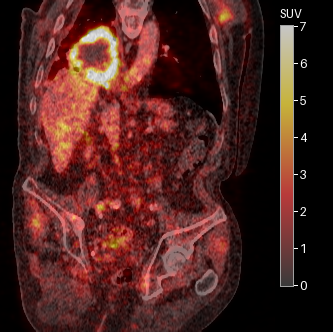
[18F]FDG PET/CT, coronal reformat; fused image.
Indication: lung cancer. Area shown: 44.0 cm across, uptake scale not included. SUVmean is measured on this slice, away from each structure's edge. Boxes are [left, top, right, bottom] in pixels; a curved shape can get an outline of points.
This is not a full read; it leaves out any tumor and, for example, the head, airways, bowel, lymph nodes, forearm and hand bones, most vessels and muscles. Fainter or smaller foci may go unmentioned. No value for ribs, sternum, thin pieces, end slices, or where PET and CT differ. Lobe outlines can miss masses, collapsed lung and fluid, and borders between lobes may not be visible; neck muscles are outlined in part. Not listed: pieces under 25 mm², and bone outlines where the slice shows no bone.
The plane lies in the middle of the trunk.
Structures:
Right adrenal gland: [97, 96, 104, 106] and [93, 107, 99, 115]
Right kidney: [85, 148, 90, 157]
Liver: [40, 75, 99, 172]; SUVmean about 2.9
Left lower lobe: [149, 0, 221, 121]; SUVmean about 0.4
Right lower lobe: outline 85,0 89,0 91,4 99,4 104,0 110,0 114,13 113,20 106,23 98,22 84,25 81,33 79,33 80,30 78,29 75,37 70,33 69,40 61,42 69,32 73,31 73,28 74,30 76,29 76,19 78,15 81,16 80,11 and [61, 49, 67, 52] and [51, 66, 55, 70] and [60, 58, 63, 61]; SUVmean about 0.6
Right upper lobe: [90, 0, 103, 3]
Pancreas: [155, 118, 176, 130]; SUVmean about 2.2
Stomach: [144, 99, 174, 117]; SUVmean about 2.0
Aorta: [128, 21, 157, 85]; SUVmean about 2.3
Left iliac or femoral artery: [149, 203, 157, 209]
Left iliac or femoral vein: [147, 219, 154, 226]
Right iliac or femoral vein: [93, 199, 106, 209]
Inferior vena cava: [100, 99, 119, 145]; SUVmean about 2.6
Portal and splenic vein: [145, 126, 153, 132]
Left gluteus maximus: [133, 298, 201, 331]; SUVmean about 0.6
Right gluteus maximus: [29, 255, 88, 323]; SUVmean about 1.0
Left gluteus medius: [208, 234, 226, 265]; SUVmean about 2.0
Right gluteus medius: [25, 195, 48, 248]; SUVmean about 2.1
Left gluteus minimus: outline 213,225 221,225 223,233 210,240 204,251 204,263 197,267 194,249 203,234 209,231; SUVmean about 1.1
Right gluteus minimus: outline 41,203 52,210 59,219 61,230 59,231 58,237 53,230 50,219 42,209; SUVmean about 1.2
Left iliopsoas: [158, 199, 211, 230]; SUVmean about 1.2
Right iliopsoas: [41, 178, 97, 215]; SUVmean about 1.4
Left hip bone: outline 218,206 223,210 224,220 211,226 209,230 203,232 192,242 192,250 188,258 184,262 177,264 174,275 160,279 162,292 146,301 142,299 142,294 145,290 144,278 146,270 154,256 161,236 168,231 188,227 193,223 209,218; SUVmean about 1.2
Right hip bone: outline 27,176 33,178 37,187 52,201 81,219 83,224 80,231 80,245 85,259 84,267 86,271 65,250 62,243 62,223 57,214 22,187; SUVmean about 1.5
Left femur: [195, 270, 217, 297] and [167, 253, 183, 269]; SUVmean about 0.4
Vertebrae (parts of three levels): [121, 0, 146, 14] and [120, 13, 144, 31] and [123, 30, 139, 37]; SUVmean about 1.4
Right ribs: [67, 0, 72, 7] and [53, 15, 63, 33] and [46, 39, 53, 57] and [35, 66, 42, 87] and [30, 98, 34, 112] and [34, 131, 41, 142]
Left ribs: [198, 0, 209, 18] and [210, 26, 216, 44] and [213, 51, 220, 72] and [219, 86, 226, 110] and [215, 135, 221, 149]
Increased uptake in the chest, right of the midline, next to the liver covers [79, 26, 119, 87] (peak over SUV 7, where the scale ends). A focus of increased uptake lies in the chest, right of the midline, at [70, 45, 81, 70]; peak over SUV 7, where the scale ends. There is a focus of increased uptake in the chest, right of the midline, next to the liver (peak SUV 5.2 in this picture), at [71, 71, 74, 74]. Focal uptake in the chest, left of the midline, at [220, 13, 226, 20]: peak SUV 5.1 in this picture.
There is also increased uptake at [112, 244, 115, 247] (peak SUV 5.2 in this picture).